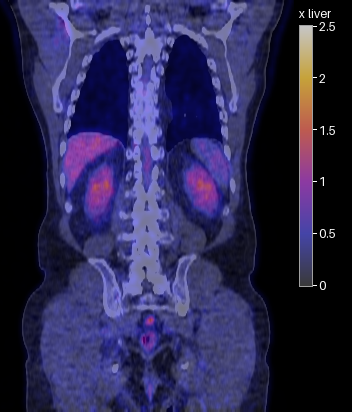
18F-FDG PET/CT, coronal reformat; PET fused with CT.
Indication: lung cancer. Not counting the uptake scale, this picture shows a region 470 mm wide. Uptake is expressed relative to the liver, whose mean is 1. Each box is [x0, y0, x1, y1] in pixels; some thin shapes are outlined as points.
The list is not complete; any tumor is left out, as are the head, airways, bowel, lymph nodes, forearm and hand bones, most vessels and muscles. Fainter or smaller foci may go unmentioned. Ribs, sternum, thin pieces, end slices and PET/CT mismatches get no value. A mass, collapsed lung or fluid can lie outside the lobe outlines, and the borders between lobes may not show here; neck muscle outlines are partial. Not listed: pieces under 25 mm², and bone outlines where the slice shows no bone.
The plane lies in the back part of the trunk.
Left kidney [184, 165, 217, 211]: mean uptake 1.1 times the liver's. The right kidney is at [84, 165, 113, 217], mean uptake 1.1 times the liver's. The liver is at [65, 134, 116, 189], here 1.0 times the whole liver's mean. Left lower lobe, [165, 53, 220, 149], mean uptake 0.3 times the liver's. Right lower lobe [68, 56, 127, 143]: mean uptake 0.3 times the liver's. Left upper lobe: [172, 37, 204, 58]. The right upper lobe is at [88, 41, 123, 74]. The spleen is at [191, 140, 227, 189], mean uptake 0.6 times the liver's. Aorta at [170, 103, 171, 111]. Left deep back muscles [151, 0, 168, 36]: mean uptake 0.3 times the liver's. The right deep back muscles are at [125, 0, 144, 36], mean uptake 0.4 times the liver's. Left gluteus maximus [182, 290, 252, 411]: mean uptake 0.3 times the liver's. The right gluteus maximus is at [43, 297, 122, 411], mean uptake 0.3 times the liver's. The left gluteus medius is at [188, 259, 220, 305], mean uptake 0.2 times the liver's. Right gluteus medius, [70, 262, 102, 311], mean uptake 0.3 times the liver's. Left ilium [173, 253, 195, 314]: mean uptake 0.3 times the liver's. Left ischium: [182, 362, 188, 367]. Right ilium, [88, 259, 119, 317], mean uptake 0.4 times the liver's. The right ischium is at [112, 368, 116, 370]. The sacrum is at [119, 278, 176, 314], mean uptake 0.3 times the liver's. Left clavicle at [213, 0, 226, 8]. Right clavicle: [70, 0, 79, 8]. Left scapula, outline 229,3 244,3 245,6 243,11 239,12 237,18 234,18 231,22 231,27 226,37 226,58 236,94 234,111 231,111 229,105 232,99 232,87 227,62 224,58 225,47 223,41 220,40 219,36 213,36 212,33 204,33 204,31 220,31 227,24 230,18, mean uptake 0.3 times the liver's. Right scapula, outline 51,3 66,3 66,5 68,6 68,11 67,12 67,15 66,16 66,18 68,19 68,21 69,22 71,22 72,27 73,28 75,28 75,30 76,31 83,31 83,33 84,34 90,34 91,33 91,31 96,31 96,33 94,34 94,36 77,36 76,37 76,40 74,40 73,41 72,46 70,47 70,55 69,56 69,58 67,59 67,61 66,62 66,71 65,72 64,77 63,77 62,78 62,80 60,81 60,83 58,87 58,99 60,100 60,102 61,103 61,111 55,111 55,109 54,108 54,97 53,96 53,87 55,83 56,78 58,78 59,77 59,75 61,74 61,72 63,71 63,69 65,68 65,62 67,61 67,56 69,55 69,53 70,52 70,37 69,36 69,34 67,33 67,28 65,27 65,22 64,21 64,19 63,18 60,18 60,16 58,15 58,12 57,11 54,11 54,9 53,8 51,8, mean uptake 0.3 times the liver's. Vertebrae (parts of 17 levels) [145, 6, 149, 11] and [146, 16, 149, 24] and [165, 25, 169, 30] and [145, 28, 153, 40] and [130, 34, 165, 52] and [135, 50, 149, 61] and [151, 50, 159, 61] and [137, 66, 141, 80] and [150, 69, 155, 83] and [133, 81, 154, 96] and [133, 97, 154, 111] and [132, 112, 155, 130] and [133, 131, 156, 143] and [133, 147, 139, 158] and [151, 147, 157, 158] and [133, 162, 141, 180] and [152, 165, 157, 177] and [126, 181, 144, 211] and [147, 181, 162, 211] and [132, 203, 168, 233] and [120, 212, 126, 217] and outline 135,228 138,228 139,234 143,234 144,231 145,234 148,231 149,234 152,234 154,228 159,228 160,234 164,234 165,231 166,234 171,234 172,239 155,239 151,255 148,243 144,242 143,249 139,252 136,236 134,239 118,239 117,236 117,234 122,234 123,231 125,234 132,234 and outline 132,243 136,243 135,249 138,256 146,253 150,259 154,255 155,247 157,247 158,252 157,258 154,259 153,274 151,274 146,264 142,264 139,271 134,271 134,259 122,258 121,255 118,255 118,253 124,253 125,256 130,256 133,249 and [129, 265, 143, 283] and [147, 265, 161, 283]: mean uptake 0.4 times the liver's. Right ribs: outline 109,28 119,28 119,30 117,31 117,33 110,33 109,36 103,36 102,40 98,40 97,43 95,43 96,37 99,37 100,34 104,33 104,31 108,31 and [120, 37, 130, 46] and [126, 50, 132, 58] and [83, 56, 91, 65] and [129, 62, 136, 74] and [77, 75, 84, 83] and [131, 78, 136, 86] and [71, 91, 78, 99] and [131, 94, 133, 102] and [67, 106, 74, 114] and [130, 109, 132, 114] and [64, 122, 69, 133] and [129, 128, 132, 136] and [60, 144, 65, 155] and [126, 150, 132, 158] and [127, 172, 130, 180] and [60, 175, 64, 186] and [65, 203, 70, 211]. The left ribs are at outline 174,25 181,25 182,28 187,28 188,31 193,31 193,33 198,34 199,37 203,37 204,43 206,44 206,49 206,47 202,46 201,43 198,43 197,40 194,40 193,36 188,36 187,33 180,33 179,30 174,30 and [167, 37, 173, 46] and [161, 50, 168, 61] and [207, 59, 215, 71] and [157, 66, 162, 74] and [213, 78, 219, 90] and [155, 78, 159, 90] and [155, 94, 157, 102] and [216, 97, 223, 108] and [220, 112, 226, 121] and [221, 128, 227, 139] and [157, 128, 160, 136] and [224, 147, 229, 158] and [159, 147, 163, 158] and [231, 178, 234, 193] and [224, 206, 228, 214].